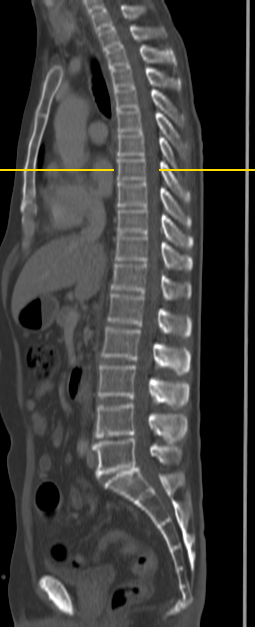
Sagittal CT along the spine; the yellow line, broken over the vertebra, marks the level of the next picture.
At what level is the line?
The slice is at T8.
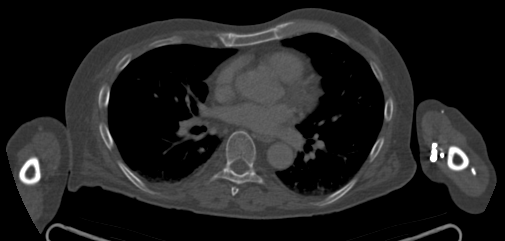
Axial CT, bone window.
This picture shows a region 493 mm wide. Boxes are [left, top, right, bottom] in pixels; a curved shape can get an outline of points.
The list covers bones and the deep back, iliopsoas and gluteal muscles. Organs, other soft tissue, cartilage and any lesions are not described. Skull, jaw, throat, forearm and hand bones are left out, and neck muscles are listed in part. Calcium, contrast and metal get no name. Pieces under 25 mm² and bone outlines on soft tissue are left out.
The part of T7 is at [232, 186, 237, 194]. The T8 vertebra is at [206, 132, 263, 183]. Sternum at [231, 28, 279, 45]. The left humerus is at [446, 145, 468, 171]. Right humerus: [19, 155, 41, 185]. Left deep back muscles: [238, 186, 283, 206]. The right deep back muscles are at [192, 181, 230, 203]. Right ribs: [151, 36, 177, 46] and [115, 55, 130, 71] and [98, 85, 108, 108] and [100, 124, 113, 151] and [120, 164, 156, 192]. Left ribs at [329, 29, 347, 41] and [371, 62, 382, 80] and [385, 99, 391, 120] and [369, 138, 382, 161] and [314, 181, 354, 205].